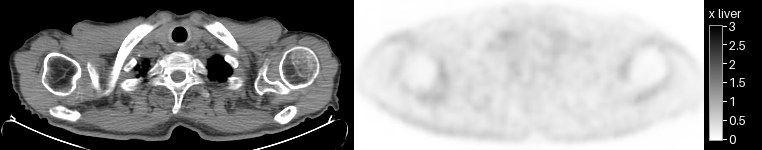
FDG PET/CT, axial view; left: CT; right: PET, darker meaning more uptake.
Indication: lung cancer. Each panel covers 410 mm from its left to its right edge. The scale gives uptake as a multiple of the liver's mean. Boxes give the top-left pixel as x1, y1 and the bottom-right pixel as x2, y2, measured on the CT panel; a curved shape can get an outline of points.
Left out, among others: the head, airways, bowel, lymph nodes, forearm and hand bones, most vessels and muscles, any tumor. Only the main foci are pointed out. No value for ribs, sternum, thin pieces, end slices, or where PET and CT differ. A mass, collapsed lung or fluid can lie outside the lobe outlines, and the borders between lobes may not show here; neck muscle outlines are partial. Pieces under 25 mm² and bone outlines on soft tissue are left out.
The slice passes through the thoracic inlet.
| Structure | Location | Uptake |
|---|---|---|
| left upper lobe | x1=209 y1=57 x2=231 y2=80 | - |
| right upper lobe | x1=140 y1=60 x2=148 y2=75 | - |
| left thyroid lobe | x1=192 y1=32 x2=199 y2=45 | - |
| right thyroid lobe | x1=160 y1=28 x2=171 y2=46 | - |
| left deep back muscles | x1=183 y1=89 x2=208 y2=114 | mean uptake 0.3 times the liver's |
| right deep back muscles | x1=149 y1=89 x2=172 y2=112 | mean uptake 0.3 times the liver's |
| left clavicle | outline 215,23 221,25 232,36 237,45 236,51 208,29 208,26 | - |
| right clavicle | outline 144,24 151,28 128,52 115,85 101,96 81,96 88,91 98,92 101,86 108,88 123,42 133,30 | - |
| left humerus | x1=279 y1=47 x2=318 y2=91 | mean uptake 0.1 times the liver's |
| right humerus | x1=42 y1=52 x2=80 y2=95 | mean uptake 0.2 times the liver's |
| left scapula | x1=256 y1=67 x2=290 y2=94 and x1=275 y1=106 x2=297 y2=122 | mean uptake 0.3 times the liver's |
| right scapula | x1=51 y1=105 x2=78 y2=119 and outline 89,66 94,71 97,81 101,85 100,89 98,91 84,91 80,95 77,95 77,90 79,88 86,89 93,85 | - |
| vertebrae (parts of two levels) | x1=162 y1=53 x2=192 y2=66 and outline 181,64 188,64 191,71 203,82 190,85 182,95 178,110 173,112 176,101 173,92 165,85 152,85 150,82 166,68 | mean uptake 0.4 times the liver's |
| right ribs | x1=124 y1=59 x2=136 y2=71 and x1=149 y1=62 x2=162 y2=74 and x1=122 y1=79 x2=139 y2=90 | - |
| left ribs | x1=225 y1=56 x2=237 y2=67 and x1=193 y1=59 x2=205 y2=74 and x1=227 y1=78 x2=240 y2=89 | - |